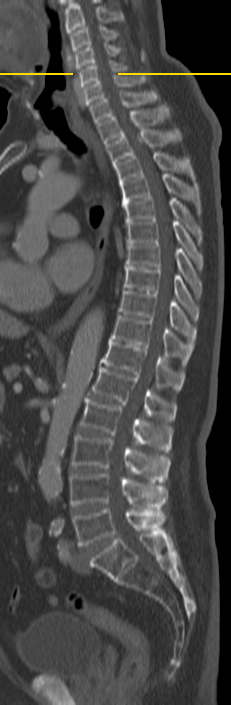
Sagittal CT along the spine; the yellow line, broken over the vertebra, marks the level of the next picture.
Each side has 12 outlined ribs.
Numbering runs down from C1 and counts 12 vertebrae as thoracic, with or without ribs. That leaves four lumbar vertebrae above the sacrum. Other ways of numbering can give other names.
The line runs through the body of C5.
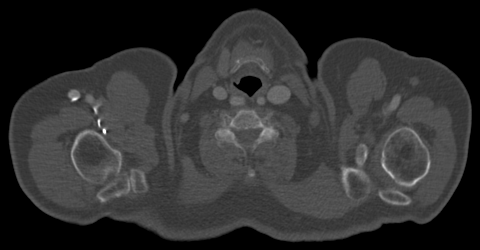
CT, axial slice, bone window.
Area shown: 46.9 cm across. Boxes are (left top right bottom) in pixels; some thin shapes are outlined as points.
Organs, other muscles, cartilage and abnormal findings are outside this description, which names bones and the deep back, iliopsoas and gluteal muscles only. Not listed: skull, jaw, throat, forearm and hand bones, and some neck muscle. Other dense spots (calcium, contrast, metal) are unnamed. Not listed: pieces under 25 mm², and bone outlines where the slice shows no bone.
| Structure | Location |
|---|---|
| C5 | (215 110 277 147) |
| part of C6 | (249 170 254 175) |
| left clavicle | (340 166 370 195) |
| right clavicle | (129 170 146 191) |
| left humerus | (380 127 430 187) |
| right humerus | (71 130 120 184) |
| left scapula | (379 186 410 204) and (356 145 366 168) |
| right scapula | (97 170 130 202) |
| left paraspinal muscles (part) | (259 153 273 173) |
| right paraspinal muscles (part) | (219 160 235 173) |